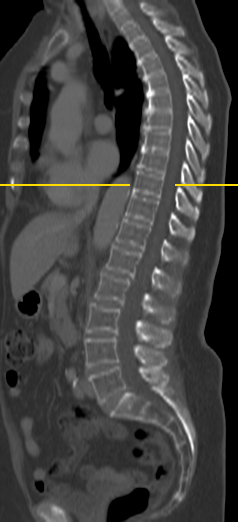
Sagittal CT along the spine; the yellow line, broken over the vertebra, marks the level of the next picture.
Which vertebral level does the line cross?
The line crosses the T10 vertebral body.
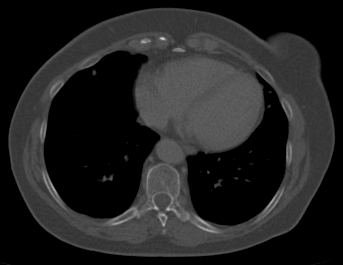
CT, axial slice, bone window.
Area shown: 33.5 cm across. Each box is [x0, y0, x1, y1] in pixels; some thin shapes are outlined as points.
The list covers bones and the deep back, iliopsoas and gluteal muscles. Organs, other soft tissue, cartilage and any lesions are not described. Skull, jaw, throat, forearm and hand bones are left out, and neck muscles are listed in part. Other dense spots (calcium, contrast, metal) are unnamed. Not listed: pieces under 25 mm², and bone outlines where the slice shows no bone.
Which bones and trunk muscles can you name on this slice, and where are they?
[{"structure": "part of T9", "location": "[157, 212, 167, 225]"}, {"structure": "T10 vertebra", "location": "[137, 164, 187, 220]"}, {"structure": "left 6th rib", "location": "[257, 69, 273, 83]"}, {"structure": "left 7th rib", "location": "[282, 99, 292, 120]"}, {"structure": "left 8th rib", "location": "[286, 142, 290, 165]"}, {"structure": "left 9th rib", "location": "[253, 189, 282, 223]"}, {"structure": "left 10th rib", "location": "[188, 211, 219, 232]"}, {"structure": "right 6th rib", "location": "[80, 58, 98, 68]"}, {"structure": "right 7th rib", "location": "[49, 81, 62, 97]"}, {"structure": "right 8th rib", "location": "[40, 121, 45, 143]"}, {"structure": "right 9th rib", "location": "[43, 172, 65, 209]"}, {"structure": "right 10th rib", "location": "[106, 205, 138, 225]"}, {"structure": "left deep back muscles", "location": "[168, 216, 205, 243]"}, {"structure": "right deep back muscles", "location": "[114, 215, 159, 238]"}]